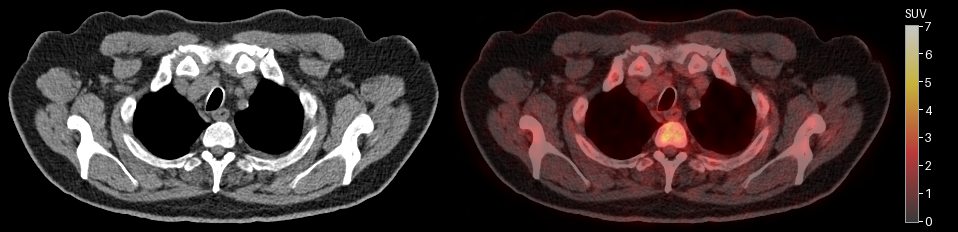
18F-FDG PET/CT, axial slice; CT on the left, PET fused with CT on the right.
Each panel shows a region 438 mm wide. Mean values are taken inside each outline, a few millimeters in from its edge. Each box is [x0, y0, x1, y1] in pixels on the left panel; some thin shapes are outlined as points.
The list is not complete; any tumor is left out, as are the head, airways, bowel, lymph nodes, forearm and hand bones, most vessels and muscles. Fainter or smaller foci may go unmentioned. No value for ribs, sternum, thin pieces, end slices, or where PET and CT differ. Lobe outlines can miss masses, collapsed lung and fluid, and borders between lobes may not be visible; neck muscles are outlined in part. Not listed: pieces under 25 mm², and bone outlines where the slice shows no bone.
The slice passes through the thoracic inlet.
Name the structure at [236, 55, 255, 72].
Left clavicle, SUVmean 1.5.
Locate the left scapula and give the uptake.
Outline 361,114 369,117 372,129 357,137 359,159 351,170 349,181 343,183 343,160 326,157 341,143 349,125 and [294, 169, 310, 183]; SUVmean 1.5.
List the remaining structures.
Right scapula: outline 73,115 89,125 93,139 121,163 134,183 114,159 99,153 90,158 87,177 82,176 77,155 81,134 67,125; SUVmean 1.3
Left upper lobe: [235, 80, 301, 153]; SUVmean 0.5
Right upper lobe: [135, 87, 206, 158]; SUVmean 0.5
Right clavicle: [176, 56, 198, 75]; SUVmean 1.9
Vertebrae (parts of two levels): [202, 122, 234, 147] and [202, 151, 211, 156] and [225, 153, 234, 156] and outline 202,156 216,160 234,156 221,170 218,189 215,192 213,190 215,173 212,165 and [185, 157, 200, 170] and [238, 160, 251, 170]; SUVmean 3.3
Right deep back muscles: [181, 164, 212, 187]; SUVmean 0.9
Left deep back muscles: [224, 165, 252, 189]; SUVmean 0.6
Left ribs: [261, 58, 283, 84] and [299, 93, 315, 118] and outline 312,130 315,133 306,152 286,166 275,170 259,169 246,158 277,160 286,157
Sternum: [183, 43, 246, 63]
Right ribs: [152, 62, 171, 90] and [122, 99, 135, 121] and outline 124,136 130,137 142,150 159,159 172,160 193,155 178,167 156,166 135,155